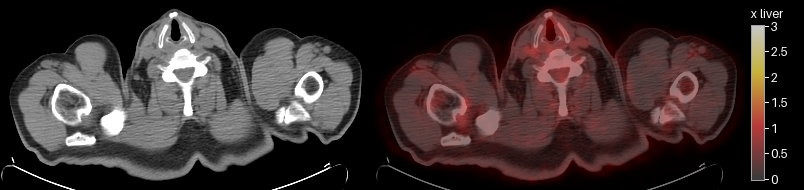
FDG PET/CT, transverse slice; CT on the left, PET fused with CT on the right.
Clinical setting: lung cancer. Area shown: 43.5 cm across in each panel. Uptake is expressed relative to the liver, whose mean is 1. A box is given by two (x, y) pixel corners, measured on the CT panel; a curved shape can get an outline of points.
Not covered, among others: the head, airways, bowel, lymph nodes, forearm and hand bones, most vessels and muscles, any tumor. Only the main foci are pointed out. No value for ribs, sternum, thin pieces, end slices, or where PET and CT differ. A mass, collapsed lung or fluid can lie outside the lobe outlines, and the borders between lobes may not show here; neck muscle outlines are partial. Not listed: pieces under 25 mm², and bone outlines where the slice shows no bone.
Lower neck.
Anatomy and uptake:
- Left deep back muscles (part): (195, 90)-(212, 115); mean uptake 0.4 times the liver's
- Right deep back muscles (part): (158, 89)-(180, 117); mean uptake 0.4 times the liver's
- Left clavicle: (277, 108)-(284, 121)
- Right clavicle: (101, 108)-(124, 133)
- Left humerus: (295, 71)-(322, 102); mean uptake 0.4 times the liver's
- Right humerus: (52, 84)-(91, 125); mean uptake 0.3 times the liver's
- Left scapula: (284, 102)-(308, 122)
- Right scapula: (66, 133)-(94, 145)
- Cervical vertebrae (parts of three levels): (176, 49)-(188, 55) and outline (189, 53) (196, 56) (195, 60) (199, 63) (209, 58) (204, 65) (205, 73) (194, 77) (189, 86) (183, 87) (175, 80) (164, 80) (164, 72) (158, 66) (167, 67) (176, 55) and (183, 86)-(191, 115); mean uptake 0.6 times the liver's